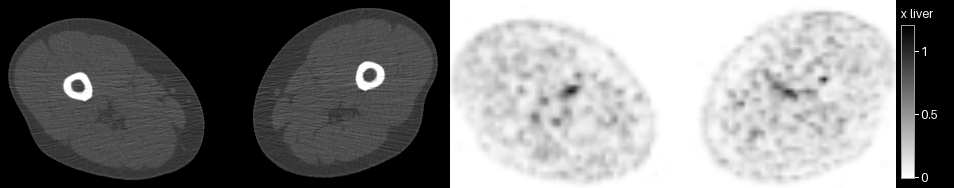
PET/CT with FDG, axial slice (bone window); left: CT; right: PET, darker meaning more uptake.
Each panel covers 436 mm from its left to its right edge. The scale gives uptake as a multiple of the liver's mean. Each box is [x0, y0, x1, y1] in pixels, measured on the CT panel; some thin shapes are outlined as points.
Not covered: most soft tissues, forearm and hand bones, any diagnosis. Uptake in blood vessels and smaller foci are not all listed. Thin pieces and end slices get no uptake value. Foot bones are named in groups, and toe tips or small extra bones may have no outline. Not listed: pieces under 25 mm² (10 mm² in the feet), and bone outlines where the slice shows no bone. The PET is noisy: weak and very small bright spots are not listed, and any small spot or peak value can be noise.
Thighs.
Left femur [354, 60, 385, 91]: mean uptake 0.3 times the liver's. Right femur [62, 71, 93, 101]: mean uptake 0.2 times the liver's.